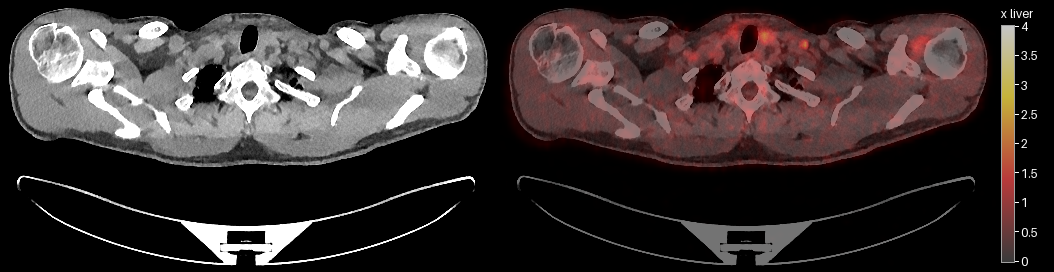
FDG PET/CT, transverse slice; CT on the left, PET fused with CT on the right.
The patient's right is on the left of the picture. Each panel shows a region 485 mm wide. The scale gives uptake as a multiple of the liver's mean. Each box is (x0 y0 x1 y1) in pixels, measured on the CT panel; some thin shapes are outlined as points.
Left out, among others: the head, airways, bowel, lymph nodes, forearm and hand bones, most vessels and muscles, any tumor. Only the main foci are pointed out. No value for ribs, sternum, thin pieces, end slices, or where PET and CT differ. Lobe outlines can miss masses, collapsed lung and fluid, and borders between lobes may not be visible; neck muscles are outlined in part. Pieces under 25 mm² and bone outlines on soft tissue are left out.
Level of the thoracic inlet.
[{"structure": "left upper lobe", "location": "(283 71 305 97)"}, {"structure": "right upper lobe", "location": "(189 64 224 103)"}, {"structure": "left thyroid lobe", "location": "(259 30 274 47)", "uptake": "overlapped by the focus"}, {"structure": "right thyroid lobe", "location": "(231 30 241 46)"}, {"structure": "left deep back muscles", "location": "(254 106 284 138)", "uptake": "mean uptake 0.5 times the liver's"}, {"structure": "right deep back muscles", "location": "(213 105 244 138)", "uptake": "mean uptake 0.4 times the liver's"}, {"structure": "left clavicle", "location": "(334 25 364 46)", "uptake": "mean uptake 0.1 times the liver's"}, {"structure": "right clavicle", "location": "(140 19 172 37)", "uptake": "mean uptake 0.1 times the liver's"}, {"structure": "left humerus", "location": "(423 25 469 80)", "uptake": "mean uptake 0.2 times the liver's"}, {"structure": "right humerus", "location": "(28 24 82 81)", "uptake": "mean uptake 0.2 times the liver's"}, {"structure": "left scapula", "location": "(388 31 423 80) and outline 411,94 419,94 422,98 419,106 404,116 393,129 384,130 383,125 391,120 and (332 87 370 127)", "uptake": "mean uptake 0.5 times the liver's"}, {"structure": "right scapula", "location": "outline 85,61 109,65 111,87 119,88 139,103 144,102 146,109 149,107 164,114 167,135 152,127 141,136 120,135 119,131 125,129 122,122 90,101 87,87 70,86 71,79 and (91 28 104 43)", "uptake": "mean uptake 0.5 times the liver's"}, {"structure": "vertebrae (parts of two levels)", "location": "(231 61 267 78) and (223 79 274 124)", "uptake": "mean uptake 0.7 times the liver's"}, {"structure": "right ribs", "location": "(182 68 197 81) and (217 73 230 86) and (174 96 192 110)"}, {"structure": "left ribs", "location": "(296 67 314 79) and outline 273,80 279,81 294,92 310,92 320,97 320,102 317,105 308,104 292,91 284,91 274,85 271,82"}]
There is a focus of increased uptake in the left thyroid lobe (peak uptake 2.1 times the liver's mean), at (259 30 273 42). A focus of increased uptake lies at the edge of the right thyroid lobe, at (230 25 236 37); peak uptake 1.5 times the liver's mean. A focus of increased uptake lies in the left arm or shoulder, at (414 38 424 49); peak uptake 1.5 times the liver's mean.